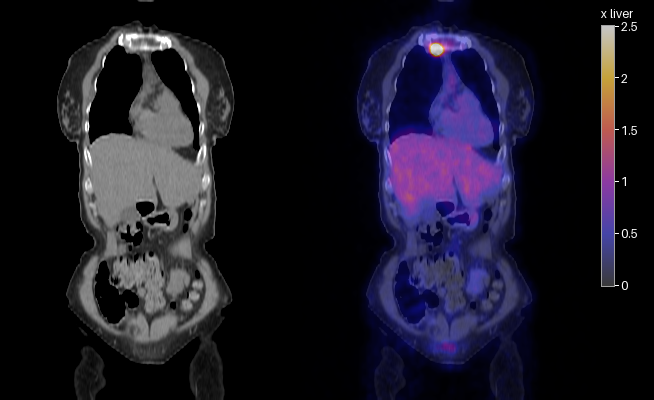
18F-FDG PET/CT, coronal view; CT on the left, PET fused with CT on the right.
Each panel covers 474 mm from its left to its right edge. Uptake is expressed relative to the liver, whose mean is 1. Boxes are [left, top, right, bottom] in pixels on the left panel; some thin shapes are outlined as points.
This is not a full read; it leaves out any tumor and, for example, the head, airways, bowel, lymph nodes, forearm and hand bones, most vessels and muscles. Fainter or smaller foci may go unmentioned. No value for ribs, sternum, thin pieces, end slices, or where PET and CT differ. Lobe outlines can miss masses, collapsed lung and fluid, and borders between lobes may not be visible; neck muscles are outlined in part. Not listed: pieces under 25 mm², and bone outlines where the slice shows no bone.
The plane lies in the front part of the trunk.
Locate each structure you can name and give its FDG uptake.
Gallbladder [121, 206, 140, 221]: about 0.5 x liver. Liver [91, 134, 198, 224]: mean uptake on this slice 0.9 times the whole liver's mean. The lower lobe of the right lung is at [91, 137, 94, 140]. Middle lobe of the right lung [89, 97, 133, 136]: about 0.3 x liver. Upper lobe of the left lung, outline 165,50 173,50 183,62 183,68 190,84 191,96 197,109 198,127 197,136 195,137 197,146 194,143 195,131 188,112 185,111 181,100 176,96 172,87 168,86 163,78 160,77 158,69 155,68 155,62 152,61 152,53 164,53, about 0.2 x liver. Upper lobe of the right lung, [97, 47, 141, 96], about 0.2 x liver. The stomach with its contents is at [144, 209, 177, 230], about 0.6 x liver. Heart muscle: [170, 116, 193, 146]. Right atrium [127, 94, 142, 121]: about 0.5 x liver. The left ventricle is at [178, 125, 189, 143]. The right ventricle is at [138, 91, 181, 146], about 0.6 x liver. The sternum is at [129, 34, 162, 49]. Right ribs: [103, 56, 105, 68] and [95, 81, 96, 90] and [86, 106, 89, 115] and [85, 122, 88, 130] and [84, 150, 91, 165] and [85, 181, 90, 186]. The left ribs are at [184, 62, 186, 68] and [192, 84, 193, 93] and [198, 103, 200, 111] and [199, 125, 203, 133] and [196, 147, 205, 161] and [203, 175, 209, 180].
Focal uptake at the edge of the sternum, at [129, 44, 144, 55]: peak above the display maximum of 2.5 x liver.